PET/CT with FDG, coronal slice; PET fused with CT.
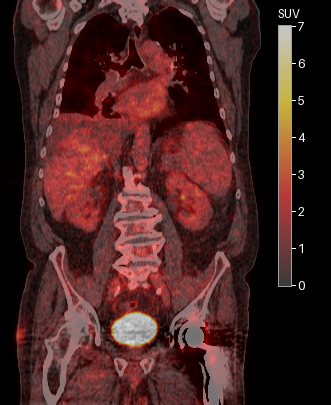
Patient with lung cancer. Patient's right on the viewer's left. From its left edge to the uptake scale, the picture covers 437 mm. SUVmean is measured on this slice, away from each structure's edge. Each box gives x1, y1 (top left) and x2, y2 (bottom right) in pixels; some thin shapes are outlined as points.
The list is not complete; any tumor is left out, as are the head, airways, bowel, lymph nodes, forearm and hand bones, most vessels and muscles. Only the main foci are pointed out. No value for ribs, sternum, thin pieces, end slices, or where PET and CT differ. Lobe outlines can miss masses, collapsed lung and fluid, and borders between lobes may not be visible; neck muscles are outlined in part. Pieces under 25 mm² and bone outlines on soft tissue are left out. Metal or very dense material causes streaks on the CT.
The plane lies in the middle of the trunk.
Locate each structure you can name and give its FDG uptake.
On this slice:
Left adrenal gland: x1=159 y1=167 x2=165 y2=171
Right adrenal gland: x1=101 y1=163 x2=110 y2=171
Urinary bladder: x1=112 y1=313 x2=155 y2=346; peak above SUV 7, the top of the scale
Left kidney: x1=166 y1=176 x2=212 y2=230 and x1=171 y1=204 x2=175 y2=207; SUVmean 2.1
Right kidney: x1=66 y1=186 x2=97 y2=231; SUVmean 2.0
Liver: x1=43 y1=126 x2=107 y2=220; SUVmean 2.2
Left lower lobe: outline 195,103 216,105 226,138 220,127 205,117 189,117 188,119 181,119 176,123 165,125 155,138 154,133 162,120 169,120 175,116 180,110 179,107 182,111; SUVmean 0.6
Right middle lobe: x1=60 y1=84 x2=95 y2=113 and x1=102 y1=99 x2=113 y2=115 and x1=113 y1=114 x2=117 y2=115; SUVmean 0.6
Left upper lobe: x1=148 y1=7 x2=215 y2=108; SUVmean 0.5
Right upper lobe: x1=63 y1=15 x2=127 y2=91; SUVmean 0.6
Spleen: x1=178 y1=122 x2=231 y2=196 and x1=162 y1=156 x2=171 y2=166; SUVmean 1.7
Stomach: x1=164 y1=146 x2=169 y2=153
Left atrium: x1=121 y1=84 x2=163 y2=113; SUVmean 2.2
Aorta: x1=131 y1=124 x2=149 y2=171 and x1=142 y1=41 x2=161 y2=55; SUVmean 1.7
Left iliac vein: x1=150 y1=272 x2=169 y2=305; SUVmean 2.0
Right iliac vein: x1=107 y1=277 x2=118 y2=299
Pulmonary artery: x1=104 y1=75 x2=125 y2=89 and x1=151 y1=58 x2=167 y2=72; SUVmean 1.7
Left gluteus medius: x1=218 y1=270 x2=233 y2=323; SUVmean 0.9
Right gluteus medius: x1=34 y1=264 x2=55 y2=335; SUVmean 0.8
Left gluteus minimus: x1=208 y1=287 x2=217 y2=325; SUVmean 0.8
Right gluteus minimus: x1=49 y1=279 x2=66 y2=329; SUVmean 0.6
Left iliopsoas: outline 155,197 163,204 179,240 180,276 196,276 209,261 213,261 214,264 213,273 208,284 179,310 172,303 171,292 164,275 164,240 166,239 166,234 161,226 162,210 153,203; SUVmean 1.0
Right iliopsoas: outline 110,204 114,208 112,220 116,231 114,258 97,303 89,305 70,284 67,270 75,277 90,277 93,275 96,234 100,230 101,221; SUVmean 0.9
Left hip bone: outline 217,251 223,253 229,265 218,277 210,292 206,304 204,325 201,327 192,325 188,329 184,329 181,338 180,336 174,336 173,344 170,346 168,338 170,324 174,317 184,307 188,306 211,280 216,267; SUVmean 0.9
Left pubic bone: x1=140 y1=356 x2=153 y2=374; SUVmean 1.1
Right ilium and acetabulum: outline 57,246 63,246 64,249 62,267 69,284 94,309 94,314 99,324 99,344 95,344 95,336 83,325 67,323 65,318 65,311 68,308 67,298 53,262 49,260 49,255; SUVmean 1.0
Right pubic bone: x1=114 y1=358 x2=125 y2=374; SUVmean 1.0
Right clavicle: x1=79 y1=0 x2=85 y2=3
Left femur: x1=184 y1=326 x2=222 y2=404; SUVmean 0.4
Right femur: x1=42 y1=321 x2=90 y2=404; SUVmean 0.7
Left humerus: x1=209 y1=0 x2=232 y2=8; SUVmean 0.7
Right humerus: x1=32 y1=0 x2=61 y2=20; SUVmean 0.7
Left scapula: x1=206 y1=0 x2=225 y2=20 and x1=191 y1=0 x2=197 y2=3; SUVmean 0.7
Right scapula: x1=46 y1=6 x2=64 y2=29 and x1=69 y1=0 x2=80 y2=12; SUVmean 0.7
Vertebrae (parts of 7 levels): x1=109 y1=0 x2=146 y2=14 and x1=128 y1=13 x2=141 y2=23 and outline 124,169 131,174 130,186 147,187 148,192 145,190 139,190 138,192 124,190 124,187 126,186 126,178 123,173 and x1=114 y1=195 x2=152 y2=218 and x1=114 y1=216 x2=158 y2=243 and x1=115 y1=238 x2=163 y2=263 and x1=114 y1=266 x2=157 y2=288; SUVmean 1.7
Right ribs: x1=98 y1=0 x2=109 y2=6 and x1=118 y1=9 x2=122 y2=16 and x1=74 y1=22 x2=85 y2=33 and x1=67 y1=47 x2=70 y2=53 and x1=63 y1=64 x2=67 y2=70 and x1=59 y1=79 x2=63 y2=87 and x1=56 y1=94 x2=60 y2=104 and x1=54 y1=109 x2=57 y2=117 and x1=46 y1=126 x2=50 y2=136 and x1=40 y1=148 x2=45 y2=156 and x1=38 y1=169 x2=41 y2=177 and x1=39 y1=199 x2=43 y2=205
Left ribs: x1=144 y1=6 x2=147 y2=14 and x1=180 y1=9 x2=191 y2=18 and x1=197 y1=26 x2=204 y2=33 and x1=204 y1=43 x2=208 y2=50 and x1=206 y1=56 x2=210 y2=63 and x1=209 y1=71 x2=213 y2=81 and x1=213 y1=88 x2=218 y2=98 and x1=220 y1=109 x2=224 y2=119 and x1=227 y1=129 x2=230 y2=140 and x1=230 y1=152 x2=234 y2=162 and x1=236 y1=189 x2=238 y2=198